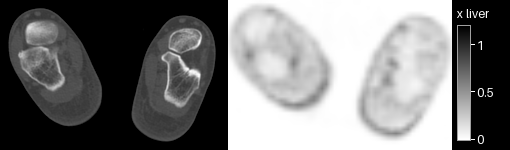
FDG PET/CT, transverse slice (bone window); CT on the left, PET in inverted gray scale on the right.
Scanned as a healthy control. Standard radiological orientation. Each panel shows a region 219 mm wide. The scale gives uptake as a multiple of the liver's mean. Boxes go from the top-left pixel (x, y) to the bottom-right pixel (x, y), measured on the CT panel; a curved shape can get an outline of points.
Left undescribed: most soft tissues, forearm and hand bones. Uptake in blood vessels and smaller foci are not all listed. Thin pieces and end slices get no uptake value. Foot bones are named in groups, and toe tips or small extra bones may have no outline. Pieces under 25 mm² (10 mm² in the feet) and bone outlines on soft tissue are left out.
Ankle or foot level.
On this slice:
Left tarsal bones: (161, 28) to (201, 108); mean uptake 0.1 times the liver's
Right tarsal bones: (19, 21) to (65, 91); mean uptake 0.2 times the liver's